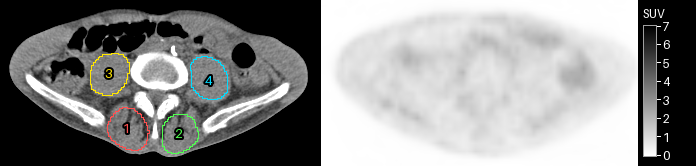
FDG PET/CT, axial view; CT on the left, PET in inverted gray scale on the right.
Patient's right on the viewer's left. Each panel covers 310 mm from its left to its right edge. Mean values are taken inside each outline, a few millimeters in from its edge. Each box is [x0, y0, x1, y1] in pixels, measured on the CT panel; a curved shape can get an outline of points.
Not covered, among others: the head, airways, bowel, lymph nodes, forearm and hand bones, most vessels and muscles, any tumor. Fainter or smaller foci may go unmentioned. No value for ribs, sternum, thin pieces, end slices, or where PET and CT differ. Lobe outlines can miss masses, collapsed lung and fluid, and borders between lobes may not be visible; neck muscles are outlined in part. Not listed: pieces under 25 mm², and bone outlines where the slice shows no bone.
Lower abdomen, at the iliac crests.
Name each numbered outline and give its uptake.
1: right deep back muscles, SUVmean about 0.7
2: left deep back muscles, SUVmean about 0.7
3: right psoas, SUVmean about 1.1
4: left psoas, SUVmean about 0.9
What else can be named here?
Left common iliac artery: [171, 45, 180, 55]
Right common iliac artery: [158, 40, 167, 47]
Left ilium: outline 285,82 289,82 289,87 283,95 236,113 212,132 202,130 202,124 218,111 264,96; SUVmean about 1.3
Right ilium: outline 25,73 61,96 94,108 103,114 104,123 93,126 80,113 42,95 28,84; SUVmean about 1.4
Vertebrae (parts of two levels): outline 144,54 154,54 138,73 144,82 174,85 179,79 179,71 168,57 175,57 186,68 186,83 169,89 139,84 131,76 131,67 and [133, 91, 144, 101] and [168, 94, 178, 104] and [136, 97, 152, 115] and [158, 99, 175, 118] and [153, 124, 157, 136]